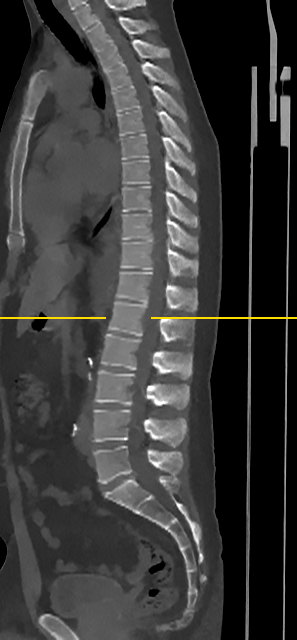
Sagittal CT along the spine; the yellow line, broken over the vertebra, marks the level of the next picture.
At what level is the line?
The slice is at L1.
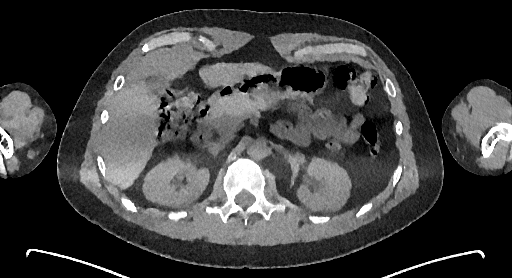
Axial CT, soft-tissue window.
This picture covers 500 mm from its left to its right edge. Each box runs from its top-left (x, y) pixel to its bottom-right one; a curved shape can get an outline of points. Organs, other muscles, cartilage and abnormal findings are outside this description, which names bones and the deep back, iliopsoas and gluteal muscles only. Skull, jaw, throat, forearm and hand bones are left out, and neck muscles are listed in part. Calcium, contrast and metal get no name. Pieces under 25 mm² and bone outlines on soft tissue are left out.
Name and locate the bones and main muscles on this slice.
Labeled structures:
L1 vertebra: outline (238, 159) (258, 165) (263, 176) (264, 200) (283, 207) (273, 210) (269, 218) (261, 212) (247, 212) (246, 226) (244, 211) (256, 201) (248, 189) (241, 189) (232, 197) (241, 210) (229, 213) (225, 221) (218, 213) (206, 212) (207, 208) (221, 207) (226, 203) (224, 177) (227, 168)
Left 8th rib: (386, 79) to (394, 95)
Left 9th rib: (397, 122) to (400, 133)
Left 10th rib: (394, 166) to (400, 184)
Left 11th rib: (357, 203) to (371, 216)
Left 12th rib: (309, 217) to (328, 222)
Right 8th rib: (114, 76) to (123, 90)
Right 9th rib: (101, 109) to (106, 122)
Right 10th rib: (97, 156) to (103, 175)
Right 11th rib: (121, 199) to (136, 212)
Right 12th rib: (169, 212) to (186, 219)
Left humerus: (482, 122) to (511, 157)
Right humerus: (0, 127) to (13, 158)
Left deep back muscles: (251, 211) to (323, 244)
Right deep back muscles: (158, 216) to (242, 242)
Left psoas: (269, 177) to (274, 193)
Right psoas: (214, 183) to (220, 198)